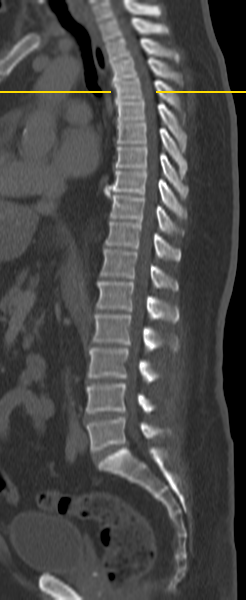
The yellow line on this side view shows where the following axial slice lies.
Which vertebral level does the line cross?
The slice is at T5.
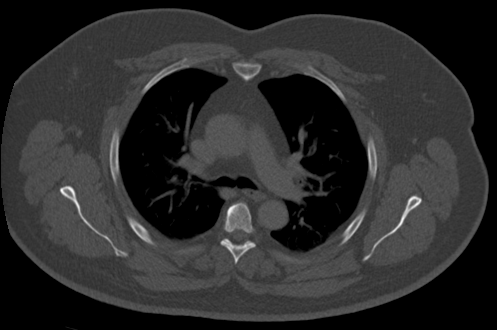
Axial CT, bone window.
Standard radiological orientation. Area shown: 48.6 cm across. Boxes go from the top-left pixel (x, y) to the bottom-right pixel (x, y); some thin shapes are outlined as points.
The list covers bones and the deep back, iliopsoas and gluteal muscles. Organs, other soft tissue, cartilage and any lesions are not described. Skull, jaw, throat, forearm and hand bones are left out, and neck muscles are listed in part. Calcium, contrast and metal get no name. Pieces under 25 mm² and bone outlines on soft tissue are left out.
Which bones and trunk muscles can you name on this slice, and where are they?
[{"structure": "T5 vertebra", "location": "(224, 202) to (251, 232) and outline (223, 239) (234, 245) (253, 242) (254, 246) (249, 247) (235, 261) (231, 251) (220, 243)"}, {"structure": "left 3rd rib", "location": "(304, 67) to (345, 101)"}, {"structure": "left 4th rib", "location": "(368, 139) to (376, 180)"}, {"structure": "left 5th rib", "location": "(340, 210) to (364, 244)"}, {"structure": "left 6th rib", "location": "(276, 254) to (290, 260)"}, {"structure": "right 3rd rib", "location": "outline (184, 59) (187, 59) (188, 66) (180, 67) (161, 76) (145, 92) (141, 93) (143, 88) (160, 71)"}, {"structure": "right 4th rib", "location": "(111, 131) to (117, 184)"}, {"structure": "right 5th rib", "location": "(127, 218) to (154, 244)"}, {"structure": "right 6th rib", "location": "(186, 248) to (199, 252)"}, {"structure": "sternum", "location": "(233, 62) to (260, 80)"}, {"structure": "left scapula", "location": "outline (414, 195) (421, 199) (420, 203) (407, 214) (402, 224) (385, 237) (365, 259) (374, 244) (397, 225) (408, 199)"}, {"structure": "right scapula", "location": "outline (66, 185) (74, 190) (85, 219) (97, 231) (107, 236) (117, 249) (125, 253) (124, 255) (117, 254) (105, 238) (83, 221) (75, 204) (60, 192) (60, 188)"}, {"structure": "left deep back muscles", "location": "(241, 250) to (277, 277)"}, {"structure": "right deep back muscles", "location": "(195, 248) to (231, 275)"}]